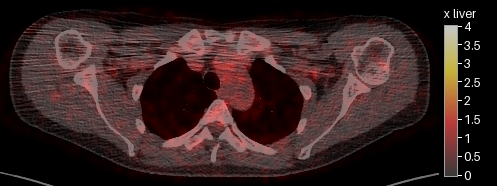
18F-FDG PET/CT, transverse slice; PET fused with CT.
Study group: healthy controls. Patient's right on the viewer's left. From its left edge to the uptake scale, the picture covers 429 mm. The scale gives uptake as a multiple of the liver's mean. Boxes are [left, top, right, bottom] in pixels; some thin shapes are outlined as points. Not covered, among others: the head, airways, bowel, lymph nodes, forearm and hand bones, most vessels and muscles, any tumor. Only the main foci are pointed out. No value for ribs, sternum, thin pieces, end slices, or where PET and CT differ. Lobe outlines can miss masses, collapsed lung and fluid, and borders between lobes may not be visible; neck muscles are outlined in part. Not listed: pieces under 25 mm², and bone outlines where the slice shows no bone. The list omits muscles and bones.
Chest.
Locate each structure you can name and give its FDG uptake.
Anatomy and uptake:
- Left upper lobe: [233, 61, 300, 141]; mean uptake 0.3 times the liver's
- Right upper lobe: [142, 61, 215, 136]; mean uptake 0.2 times the liver's
- Aorta: [225, 70, 252, 104]; mean uptake 0.7 times the liver's